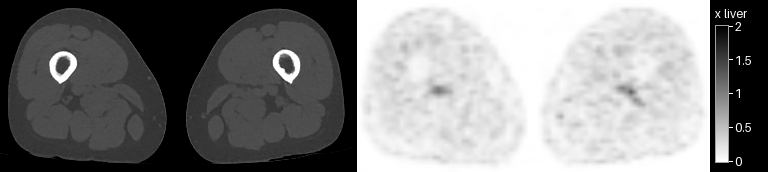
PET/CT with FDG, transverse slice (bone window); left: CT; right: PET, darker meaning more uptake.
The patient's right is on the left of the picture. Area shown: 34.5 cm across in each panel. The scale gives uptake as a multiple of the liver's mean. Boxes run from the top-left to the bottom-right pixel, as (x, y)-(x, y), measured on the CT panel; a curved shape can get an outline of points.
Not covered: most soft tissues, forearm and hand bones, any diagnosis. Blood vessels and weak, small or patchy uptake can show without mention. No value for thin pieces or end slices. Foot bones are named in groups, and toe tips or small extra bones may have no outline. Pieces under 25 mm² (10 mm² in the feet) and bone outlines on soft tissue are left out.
Thighs.
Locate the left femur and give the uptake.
At (272, 47)-(300, 82); about 0.1 x liver.
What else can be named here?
Right femur: (48, 49)-(78, 83); about 0.1 x liver